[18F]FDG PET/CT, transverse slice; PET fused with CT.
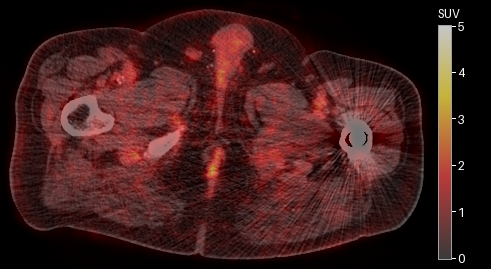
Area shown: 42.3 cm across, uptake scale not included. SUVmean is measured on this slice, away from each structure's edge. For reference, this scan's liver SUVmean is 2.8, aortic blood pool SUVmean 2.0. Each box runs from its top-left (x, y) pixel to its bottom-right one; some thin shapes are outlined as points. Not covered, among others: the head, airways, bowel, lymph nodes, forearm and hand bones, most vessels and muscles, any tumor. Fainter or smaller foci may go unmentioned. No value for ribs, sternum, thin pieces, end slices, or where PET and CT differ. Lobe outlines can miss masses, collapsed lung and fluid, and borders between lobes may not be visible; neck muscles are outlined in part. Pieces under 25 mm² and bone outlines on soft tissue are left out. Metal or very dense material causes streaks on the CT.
The slice passes through the pelvis.
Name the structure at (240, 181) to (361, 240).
Left gluteus maximus, SUVmean 0.7.
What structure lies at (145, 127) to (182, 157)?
Right inferior pubic (ischiopubic) ramus and ischium, SUVmean 0.9.
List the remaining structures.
Right femur: (60, 95) to (112, 136); SUVmean 0.6
Left femur: (339, 117) to (371, 161); SUVmean 0.3
Right gluteus maximus: (52, 152) to (181, 225); SUVmean 0.7